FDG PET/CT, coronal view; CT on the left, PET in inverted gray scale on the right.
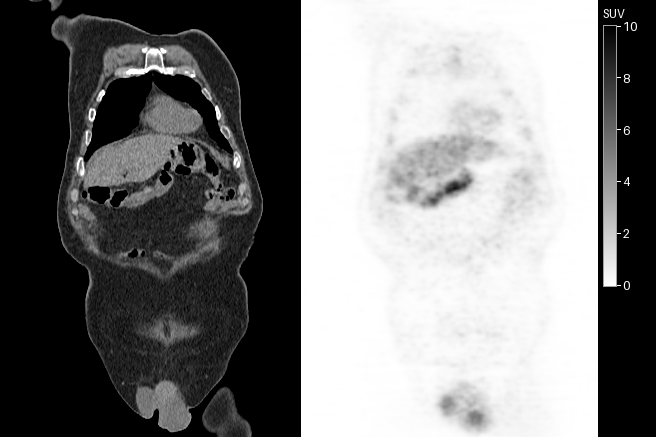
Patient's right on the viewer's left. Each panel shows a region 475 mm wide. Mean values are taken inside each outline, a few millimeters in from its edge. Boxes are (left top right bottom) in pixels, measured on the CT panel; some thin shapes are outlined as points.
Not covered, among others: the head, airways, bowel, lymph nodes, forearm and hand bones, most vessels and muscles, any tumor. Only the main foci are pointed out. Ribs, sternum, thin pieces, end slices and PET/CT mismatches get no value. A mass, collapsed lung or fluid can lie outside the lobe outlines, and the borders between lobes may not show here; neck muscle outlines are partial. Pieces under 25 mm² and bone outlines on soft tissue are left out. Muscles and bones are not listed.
The plane lies in the front part of the trunk.
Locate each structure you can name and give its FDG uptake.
On this slice:
Liver: (83 135 181 187); SUVmean 3.0
Right middle lobe: (86 92 148 157); SUVmean 0.4
Left upper lobe: outline 156,75 161,75 162,77 184,77 197,84 198,93 211,105 214,111 216,128 231,151 220,147 213,140 206,130 201,114 196,108 193,108 188,102 180,98 171,97 156,85 154,82; SUVmean 0.5
Right upper lobe: (101 75 151 104); SUVmean 0.4
Stomach: (168 141 203 170) and (157 169 172 183); SUVmean 1.7; in or next to it: peak SUV 8.2 in this picture
Myocardium: (181 109 201 130)
Left ventricle: (190 120 193 123)
Right ventricle: (146 96 186 134); SUVmean 1.4
Focal uptake in the region below the hip bones, near the midline, at (168 411 180 423): peak SUV 5.2 in this picture.
Further areas of uptake in the abdomen or pelvis: (126 182 162 205), (110 188 115 192) and (143 405 146 406); highest among them: peak SUV 9.5 in this picture.